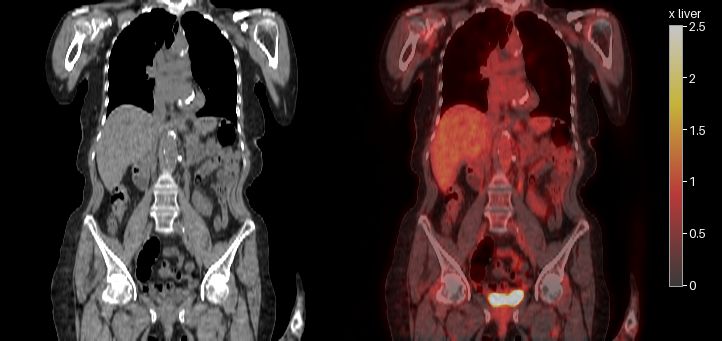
PET/CT with FDG, coronal slice; left: CT; right: fused PET/CT.
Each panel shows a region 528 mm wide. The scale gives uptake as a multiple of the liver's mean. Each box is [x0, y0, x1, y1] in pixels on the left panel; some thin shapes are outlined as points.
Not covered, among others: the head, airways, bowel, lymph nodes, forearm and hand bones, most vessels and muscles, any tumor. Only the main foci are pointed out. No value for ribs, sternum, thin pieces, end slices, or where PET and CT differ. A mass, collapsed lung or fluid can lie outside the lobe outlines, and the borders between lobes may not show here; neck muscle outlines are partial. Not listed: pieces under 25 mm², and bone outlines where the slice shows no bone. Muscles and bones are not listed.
The plane lies in the middle of the trunk.
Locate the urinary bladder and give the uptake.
At [151, 291, 187, 302]; peak above 2.5 times the liver's mean, the top of the scale.
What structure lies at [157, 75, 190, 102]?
Left atrium, mean uptake 0.8 times the liver's.
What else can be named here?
Left iliac vein: [173, 222, 182, 234] and [194, 250, 201, 268]
Liver: [97, 103, 165, 190]; here 1.0 times the whole liver's mean
Right upper lobe: [109, 9, 174, 71]; mean uptake 0.2 times the liver's
Right atrium: [153, 94, 163, 105]
Aorta: [163, 135, 177, 171] and [172, 41, 187, 52]; mean uptake 0.8 times the liver's
Right iliac vein: [141, 222, 152, 243]
Pulmonary artery: [161, 59, 188, 71]; mean uptake 0.7 times the liver's
Pancreas: [185, 131, 198, 146]; mean uptake 0.6 times the liver's
Left lower lobe: [197, 100, 236, 124]; mean uptake 0.2 times the liver's
Myocardium: outline 194,91 201,91 204,94 205,102 202,108 198,109 198,112 193,112 192,115 186,115 185,112 180,112 178,106 183,106 184,109 191,109 192,106 196,106 199,100
Left upper lobe: [182, 13, 236, 102]; mean uptake 0.2 times the liver's
Stomach: [194, 116, 217, 134] and [177, 125, 185, 130]; mean uptake 0.8 times the liver's
Left iliac artery: [180, 222, 185, 234]
Right middle lobe: [108, 69, 153, 93]; mean uptake 0.2 times the liver's
Right lower lobe: [107, 88, 152, 115]; mean uptake 0.2 times the liver's
Left ventricle: [179, 91, 198, 108]; mean uptake 0.7 times the liver's
Inferior vena cava: [147, 138, 157, 177] and [153, 103, 165, 124]